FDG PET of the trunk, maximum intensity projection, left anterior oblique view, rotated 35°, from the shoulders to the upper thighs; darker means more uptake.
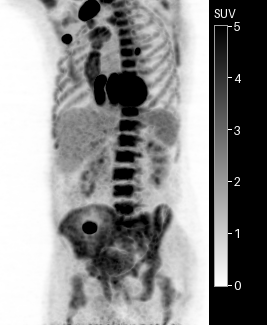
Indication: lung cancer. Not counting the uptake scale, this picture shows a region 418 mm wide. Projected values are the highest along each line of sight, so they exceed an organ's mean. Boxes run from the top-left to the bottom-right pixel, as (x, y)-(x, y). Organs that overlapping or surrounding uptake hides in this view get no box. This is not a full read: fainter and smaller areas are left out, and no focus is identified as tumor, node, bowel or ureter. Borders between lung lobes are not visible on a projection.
Liver (54, 107)-(133, 184): projected value about SUV 2.3. Spleen, (135, 107)-(179, 154), projected value about SUV 2.5. The left kidney is at (138, 130)-(174, 191), peak SUV 4.4 in this picture. Right kidney, (73, 154)-(110, 202), peak SUV 4.3 in this picture. Urinary bladder (87, 247)-(138, 285): peak above SUV 5, the top of the scale.
Increased uptake in the chest covers (93, 71)-(120, 107) (peak above SUV 5, the top of the scale). Increased uptake in the chest covers (117, 28)-(148, 77) (peak above SUV 5, the top of the scale). There is a focus of increased uptake in the chest (peak above SUV 5, the top of the scale), at (146, 82)-(149, 85). A focus of increased uptake lies in the lower neck, right of the midline, at (77, 0)-(100, 23); peak above SUV 5, the top of the scale. There is a focus of increased uptake in the chest, right of the midline (peak above SUV 5, the top of the scale), at (61, 33)-(73, 46). An area of increased uptake lies at the levels from the lower neck down to the chest, near the midline, covering (98, 0)-(136, 32); peak above SUV 5, the top of the scale.
Further increased uptake at (82, 221)-(97, 234) (peak above SUV 5, the top of the scale) lies outside the named organs, though on this projection it may overlap them.